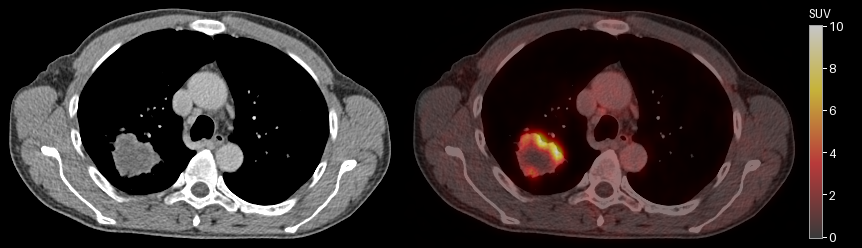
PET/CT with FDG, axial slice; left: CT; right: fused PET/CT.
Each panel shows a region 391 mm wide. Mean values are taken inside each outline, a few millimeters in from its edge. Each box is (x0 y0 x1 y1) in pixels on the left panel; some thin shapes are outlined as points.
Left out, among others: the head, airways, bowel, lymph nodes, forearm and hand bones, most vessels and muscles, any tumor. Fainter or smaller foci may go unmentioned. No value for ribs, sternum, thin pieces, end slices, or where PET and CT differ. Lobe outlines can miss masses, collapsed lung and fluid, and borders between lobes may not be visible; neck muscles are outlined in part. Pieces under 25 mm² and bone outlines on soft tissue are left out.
The slice passes through the chest.
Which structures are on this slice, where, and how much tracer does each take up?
| Structure | Location | Uptake |
|---|---|---|
| left lower lobe | (223 173 296 204) | SUVmean 0.4 |
| left upper lobe | (214 35 329 187) | SUVmean 0.3 |
| right upper lobe | (77 30 215 194) | SUVmean 0.3 |
| aorta | (188 71 227 109) and (216 142 242 171) | SUVmean 1.4 |
| left deep back muscles | (202 207 236 226) | SUVmean 0.7 |
| right deep back muscles | (154 202 192 226) | SUVmean 0.7 |
| left scapula | outline 346,160 354,160 355,165 341,175 338,188 334,195 322,208 294,231 287,231 287,228 292,227 311,216 334,191 341,165 | - |
| right scapula | outline 43,146 52,147 57,151 62,173 75,191 102,215 114,220 114,223 104,223 97,219 95,213 64,182 57,159 43,153 41,150 | - |
| sternum | (193 20 222 33) | - |
| vertebrae (parts of two levels) | (187 150 213 175) and outline 197,159 213,162 215,189 235,204 235,211 228,211 219,203 201,207 186,200 165,203 167,196 179,192 187,184 185,172 193,176 199,174 and (193 215 198 224) | SUVmean 1.1 |
| right ribs | (93 45 118 70) and (70 96 78 117) and (71 130 82 155) and outline 90,167 95,168 109,182 113,192 124,200 116,200 103,191 91,175 and (173 174 183 187) | - |
| left ribs | (291 56 316 81) and (330 111 336 138) and (310 162 326 186) and outline 219,177 235,196 250,204 275,205 287,201 293,201 293,204 281,214 245,212 218,188 | - |
Focal uptake in the right lung field, in or next to the right upper lobe, at (117 130 160 164): peak SUV 9.8 in this picture. There is a focus of increased uptake in the chest, right of the midline (peak SUV 4.8 in this picture), at (122 167 133 177).